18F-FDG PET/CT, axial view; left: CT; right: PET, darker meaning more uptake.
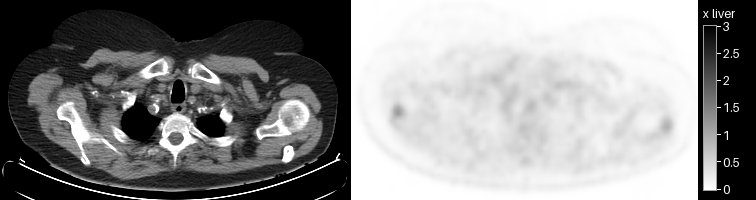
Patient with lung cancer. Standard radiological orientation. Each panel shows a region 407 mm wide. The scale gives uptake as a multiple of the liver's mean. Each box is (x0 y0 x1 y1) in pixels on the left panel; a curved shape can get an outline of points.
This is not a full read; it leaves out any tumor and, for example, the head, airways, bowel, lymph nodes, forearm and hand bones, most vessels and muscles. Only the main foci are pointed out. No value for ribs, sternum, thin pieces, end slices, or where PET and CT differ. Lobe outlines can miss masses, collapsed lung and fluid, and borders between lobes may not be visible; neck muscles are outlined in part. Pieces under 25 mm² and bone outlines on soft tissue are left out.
Lower neck and top of the chest.
Outlined structures:
Left upper lobe: (198 116 223 136)
Right upper lobe: (123 104 159 140)
Left thyroid lobe: (179 74 190 81) and (191 85 195 92)
Right thyroid lobe: (167 74 176 80)
Left deep back muscles: (180 145 202 164); mean uptake 0.4 times the liver's
Right deep back muscles: (146 147 170 165); mean uptake 0.4 times the liver's
Left clavicle: (190 64 220 84)
Right clavicle: (138 60 167 77); mean uptake 0.6 times the liver's
Left humerus: (277 99 310 133); mean uptake 0.2 times the liver's
Left scapula: (256 121 288 138) and (283 146 295 161); mean uptake 0.4 times the liver's
Right scapula: outline 66,102 72,102 86,126 113,147 94,140 85,141 82,148 88,162 83,162 81,151 71,133 70,123 57,115 58,107; mean uptake 0.4 times the liver's
Vertebrae (parts of two levels): (167 114 189 123) and outline 173,119 179,120 188,133 200,142 190,143 180,149 174,161 171,151 160,144 164,138 162,135 165,123
Right ribs: (124 94 134 110) and (159 123 164 129) and (114 128 127 142)
Left ribs: (220 110 231 122) and outline 190,123 210,139 229,137 231,141 226,145 214,144 190,131 188,128